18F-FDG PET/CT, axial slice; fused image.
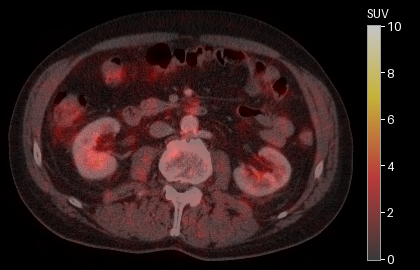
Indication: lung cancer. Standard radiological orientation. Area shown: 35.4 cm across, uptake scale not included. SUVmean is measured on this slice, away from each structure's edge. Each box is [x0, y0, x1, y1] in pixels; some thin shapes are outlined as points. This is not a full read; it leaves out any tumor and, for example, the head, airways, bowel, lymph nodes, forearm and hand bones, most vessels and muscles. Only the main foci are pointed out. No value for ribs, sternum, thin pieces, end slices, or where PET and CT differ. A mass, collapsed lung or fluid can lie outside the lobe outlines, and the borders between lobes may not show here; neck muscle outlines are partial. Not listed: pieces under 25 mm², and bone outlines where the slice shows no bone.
Abdomen.
On this slice:
Left kidney: [233, 147, 290, 196]; SUVmean 1.9
Right kidney: [73, 117, 119, 177]; SUVmean 2.3
Pancreas: [142, 98, 170, 113]; SUVmean 1.6
Aorta: [180, 115, 198, 131]; SUVmean 1.7
Inferior vena cava: [150, 121, 170, 137]; SUVmean 1.1
Left deep back muscles: [184, 203, 252, 245]; SUVmean 1.1
Right deep back muscles: [99, 198, 170, 237]; SUVmean 1.1
Left psoas: [214, 152, 229, 190]; SUVmean 1.3
Right psoas: [131, 146, 153, 179]; SUVmean 1.6
Vertebrae (parts of two levels): [159, 140, 212, 183] and [167, 187, 195, 234] and [193, 189, 201, 202]; SUVmean 1.6
Right ribs: [34, 140, 39, 163] and [70, 197, 79, 207]
Left ribs: [316, 161, 323, 176] and [279, 212, 286, 217]